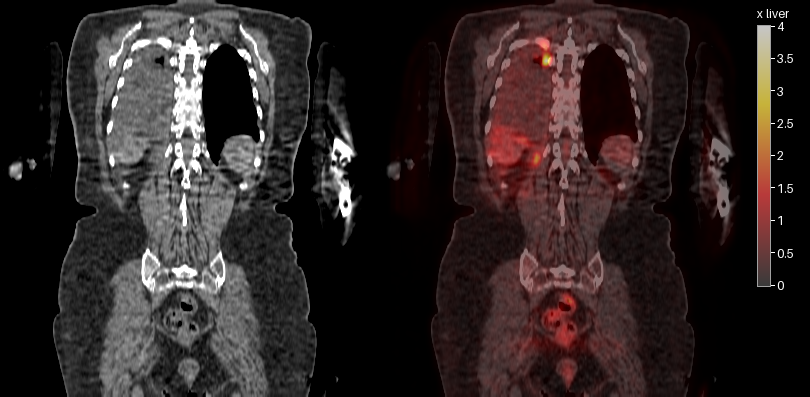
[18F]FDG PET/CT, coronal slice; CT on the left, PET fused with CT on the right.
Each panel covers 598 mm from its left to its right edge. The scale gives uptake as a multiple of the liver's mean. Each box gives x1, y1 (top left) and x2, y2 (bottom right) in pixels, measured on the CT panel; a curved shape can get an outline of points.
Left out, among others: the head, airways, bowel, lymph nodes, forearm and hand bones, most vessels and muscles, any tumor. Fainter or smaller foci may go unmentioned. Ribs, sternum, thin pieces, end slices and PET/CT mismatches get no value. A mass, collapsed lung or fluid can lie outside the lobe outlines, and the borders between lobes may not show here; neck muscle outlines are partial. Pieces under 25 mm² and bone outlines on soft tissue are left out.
The plane lies in the back part of the trunk.
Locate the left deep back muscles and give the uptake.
At x1=188 y1=175 x2=229 y2=268 and x1=195 y1=22 x2=213 y2=46; mean uptake 0.3 times the liver's.
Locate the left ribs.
At x1=209 y1=44 x2=216 y2=52 and x1=239 y1=50 x2=250 y2=62 and x1=200 y1=59 x2=205 y2=68 and x1=250 y1=69 x2=255 y2=80 and x1=198 y1=75 x2=201 y2=83 and x1=253 y1=88 x2=257 y2=99 and x1=199 y1=91 x2=200 y2=99 and x1=257 y1=106 x2=261 y2=118 and x1=199 y1=106 x2=200 y2=115 and x1=200 y1=125 x2=203 y2=130 and x1=261 y1=131 x2=263 y2=140 and x1=202 y1=147 x2=208 y2=155 and x1=255 y1=156 x2=260 y2=168 and x1=240 y1=184 x2=246 y2=190.
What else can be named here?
Left scapula: outline 241,28 246,34 248,34 248,37 252,38 254,41 257,55 260,56 262,62 267,66 267,74 263,74 261,71 259,59 256,55 252,41 247,40 247,38 244,37
Sacrum: x1=152 y1=266 x2=197 y2=293 and x1=198 y1=272 x2=216 y2=293; mean uptake 0.5 times the liver's
Right gluteus maximus: x1=101 y1=259 x2=149 y2=396; mean uptake 0.3 times the liver's
Liver: x1=117 y1=141 x2=142 y2=162; mean uptake on this slice 1.1 times the whole liver's mean
Left ilium: x1=210 y1=253 x2=224 y2=287; mean uptake 0.4 times the liver's
Left lower lobe: x1=203 y1=47 x2=257 y2=162; mean uptake 0.2 times the liver's
Spleen: x1=224 y1=134 x2=253 y2=168; mean uptake 0.7 times the liver's
Right ilium: x1=142 y1=250 x2=159 y2=290; mean uptake 0.5 times the liver's
Right ribs: x1=159 y1=38 x2=171 y2=49 and x1=131 y1=41 x2=149 y2=52 and x1=171 y1=56 x2=177 y2=65 and x1=123 y1=59 x2=131 y2=71 and x1=174 y1=72 x2=178 y2=80 and x1=117 y1=78 x2=123 y2=90 and x1=174 y1=91 x2=177 y2=99 and x1=112 y1=97 x2=116 y2=108 and x1=173 y1=106 x2=175 y2=115 and x1=108 y1=122 x2=111 y2=133 and x1=171 y1=122 x2=174 y2=130 and x1=166 y1=147 x2=172 y2=155 and x1=110 y1=153 x2=113 y2=165 and x1=125 y1=181 x2=128 y2=187
Right scapula: outline 135,25 140,25 140,27 138,27 137,30 133,30 131,37 127,37 126,40 123,41 120,55 116,59 115,65 111,68 111,56 115,56 116,53 119,52 123,38 126,37 128,31 131,31
Left humerus: x1=332 y1=141 x2=349 y2=162 and x1=335 y1=169 x2=339 y2=174
Left gluteus maximus: x1=212 y1=266 x2=265 y2=396; mean uptake 0.3 times the liver's
Vertebrae (parts of 12 levels): x1=190 y1=28 x2=192 y2=37 and x1=186 y1=38 x2=196 y2=49 and x1=171 y1=44 x2=207 y2=55 and x1=179 y1=56 x2=183 y2=71 and x1=193 y1=56 x2=197 y2=77 and x1=178 y1=78 x2=198 y2=93 and x1=176 y1=94 x2=199 y2=108 and x1=176 y1=109 x2=199 y2=124 and x1=176 y1=125 x2=183 y2=137 and x1=191 y1=125 x2=199 y2=140 and x1=175 y1=144 x2=181 y2=155 and x1=193 y1=144 x2=199 y2=155 and x1=179 y1=159 x2=183 y2=168 and x1=171 y1=159 x2=177 y2=174 and x1=195 y1=159 x2=200 y2=174 and x1=192 y1=163 x2=194 y2=168 and x1=182 y1=169 x2=189 y2=187 and x1=180 y1=194 x2=185 y2=208 and x1=183 y1=213 x2=186 y2=224; mean uptake 0.5 times the liver's
Right deep back muscles: x1=141 y1=172 x2=181 y2=268 and x1=170 y1=22 x2=189 y2=43; mean uptake 0.4 times the liver's
Focal uptake in the chest, right of the midline, next to a right rib, at x1=163 y1=47 x2=172 y2=65: peak uptake 3.8 times the liver's mean.